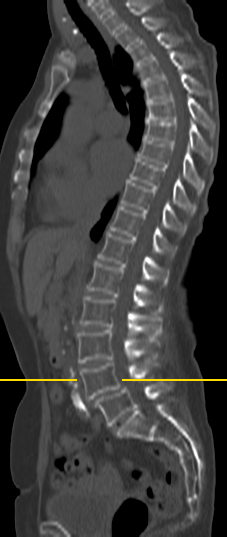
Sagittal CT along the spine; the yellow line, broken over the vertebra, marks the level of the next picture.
The line runs through the body of L4.
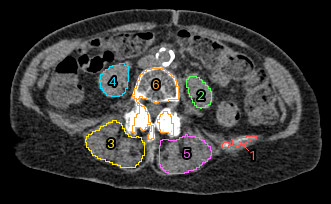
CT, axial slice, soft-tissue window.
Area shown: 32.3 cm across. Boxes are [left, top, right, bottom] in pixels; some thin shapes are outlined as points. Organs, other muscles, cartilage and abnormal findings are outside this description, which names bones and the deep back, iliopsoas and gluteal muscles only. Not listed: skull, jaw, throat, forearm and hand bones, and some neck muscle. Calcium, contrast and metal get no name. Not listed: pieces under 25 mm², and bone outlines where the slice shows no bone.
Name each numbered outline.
1: left iliac bone
2: left psoas muscle
3: right paraspinal muscles
4: right psoas muscle
5: left paraspinal muscles
6: L4
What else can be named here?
Part of L5: [125, 113, 135, 135] and [172, 116, 179, 135]